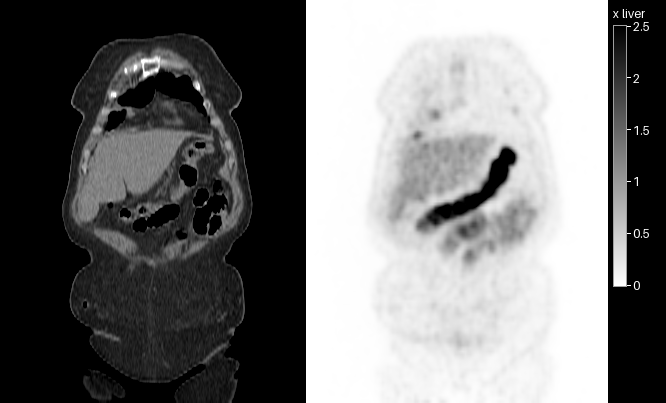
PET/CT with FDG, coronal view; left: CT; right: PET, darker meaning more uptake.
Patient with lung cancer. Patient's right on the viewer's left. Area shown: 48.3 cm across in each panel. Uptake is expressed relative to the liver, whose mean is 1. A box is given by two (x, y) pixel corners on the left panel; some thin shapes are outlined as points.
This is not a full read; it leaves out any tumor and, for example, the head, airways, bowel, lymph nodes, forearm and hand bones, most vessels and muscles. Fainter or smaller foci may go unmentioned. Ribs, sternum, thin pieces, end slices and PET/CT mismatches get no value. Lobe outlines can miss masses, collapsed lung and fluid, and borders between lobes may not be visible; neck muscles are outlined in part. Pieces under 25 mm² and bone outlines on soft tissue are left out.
The plane lies in the front part of the trunk.
The liver is at (77, 128)-(188, 221), here 0.9 times the whole liver's mean. Middle lobe of the right lung at (119, 91)-(149, 105) and (107, 112)-(125, 127). Upper lobe of the left lung (155, 72)-(205, 111): about 0.2 x liver. Upper lobe of the right lung at (136, 78)-(153, 90). Right ventricle at (175, 119)-(178, 124). Sternum at (141, 56)-(160, 77).
Further areas of uptake in the abdomen or pelvis: (121, 147)-(209, 224); peak above the display maximum of 2.5 x liver.